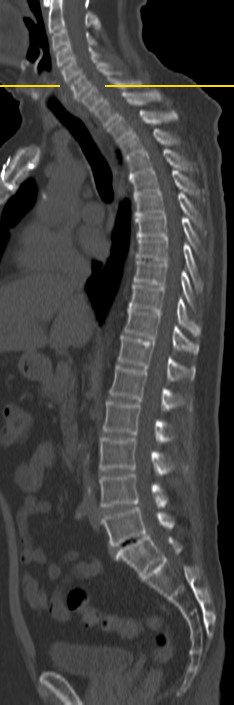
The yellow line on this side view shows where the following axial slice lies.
The line runs through the body of C6.
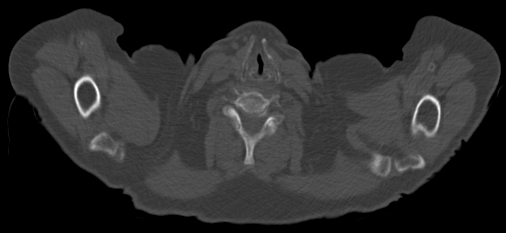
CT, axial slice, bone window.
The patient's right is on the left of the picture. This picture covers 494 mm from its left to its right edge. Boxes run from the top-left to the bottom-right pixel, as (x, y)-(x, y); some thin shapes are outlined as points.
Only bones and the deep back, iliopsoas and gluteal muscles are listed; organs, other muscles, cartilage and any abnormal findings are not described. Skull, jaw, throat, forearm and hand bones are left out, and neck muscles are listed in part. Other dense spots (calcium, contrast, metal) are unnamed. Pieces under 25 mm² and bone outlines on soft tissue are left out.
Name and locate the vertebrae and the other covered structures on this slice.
The C6 vertebra is at (229, 90)-(277, 112). The part of C7 is at outline (226, 105) (236, 111) (242, 129) (249, 136) (259, 133) (269, 116) (284, 116) (273, 132) (265, 133) (253, 145) (253, 163) (245, 163) (245, 139) (232, 124) (234, 119) (223, 112). Left clavicle: (367, 153)-(391, 175). The right clavicle is at (120, 150)-(123, 158). The left humerus is at (410, 93)-(440, 140). Right humerus: (74, 73)-(100, 119). Left scapula at (395, 148)-(424, 172). Right scapula: (89, 132)-(117, 155). Left deep back muscles (part): (255, 137)-(284, 172). Right deep back muscles (part): (217, 130)-(239, 167).